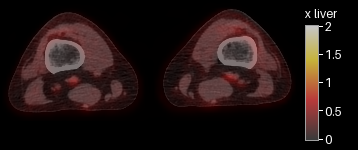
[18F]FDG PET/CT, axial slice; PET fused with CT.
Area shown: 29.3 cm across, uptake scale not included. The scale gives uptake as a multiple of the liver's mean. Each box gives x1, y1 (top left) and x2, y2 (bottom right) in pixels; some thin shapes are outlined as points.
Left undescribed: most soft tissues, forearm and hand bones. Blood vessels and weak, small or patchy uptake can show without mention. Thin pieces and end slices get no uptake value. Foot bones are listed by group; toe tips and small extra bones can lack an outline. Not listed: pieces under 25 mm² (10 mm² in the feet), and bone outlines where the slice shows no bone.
Thigh level.
| Structure | Location | Uptake |
|---|---|---|
| left femur | x1=217 y1=36 x2=257 y2=68 | mean uptake 0.1 times the liver's |
| right femur | x1=45 y1=39 x2=84 y2=72 | mean uptake 0.1 times the liver's |